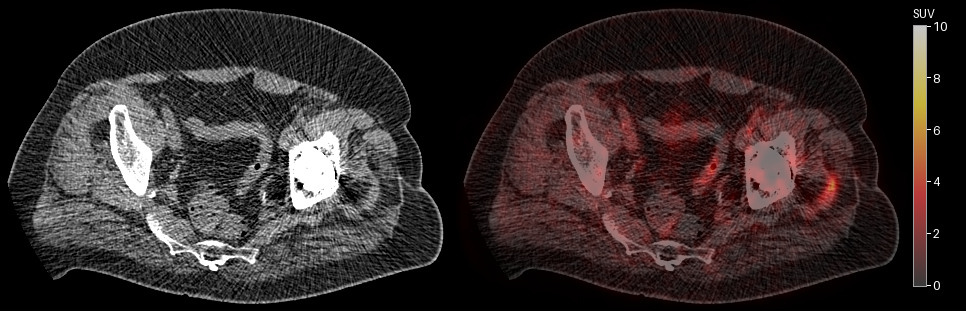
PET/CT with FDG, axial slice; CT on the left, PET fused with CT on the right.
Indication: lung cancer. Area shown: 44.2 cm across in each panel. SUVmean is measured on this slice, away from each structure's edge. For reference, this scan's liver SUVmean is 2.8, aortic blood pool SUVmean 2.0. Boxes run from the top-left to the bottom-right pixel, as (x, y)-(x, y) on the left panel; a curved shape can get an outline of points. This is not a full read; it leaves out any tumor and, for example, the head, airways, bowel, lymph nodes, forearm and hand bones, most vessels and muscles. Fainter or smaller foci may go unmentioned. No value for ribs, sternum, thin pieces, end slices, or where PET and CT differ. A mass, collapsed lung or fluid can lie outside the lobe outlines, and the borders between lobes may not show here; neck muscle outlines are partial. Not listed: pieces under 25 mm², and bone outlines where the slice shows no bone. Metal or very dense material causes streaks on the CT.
The slice passes through the pelvis.
Left external iliac or femoral artery at (292, 116)-(305, 128). Right external iliac artery: (161, 105)-(174, 127). Left external iliac or femoral vein at (280, 126)-(293, 147). The right external iliac vein is at (167, 122)-(180, 150). Left gluteus maximus, (258, 217)-(393, 276), SUVmean 0.6. The right gluteus maximus is at (37, 191)-(166, 265), SUVmean 0.8. Left gluteus medius: (349, 196)-(373, 216) and (380, 154)-(387, 176). Right gluteus medius (54, 109)-(123, 202): SUVmean 1.0. Left gluteus minimus: outline (357, 146) (364, 146) (362, 165) (344, 196) (338, 199) (345, 187) (346, 174). The right gluteus minimus is at (89, 102)-(119, 178), SUVmean 0.9. Left iliopsoas (304, 111)-(359, 135): SUVmean 1.1. The right iliopsoas is at (109, 86)-(163, 147), SUVmean 1.1. The left hip bone is at (289, 131)-(339, 208), SUVmean 1.1. The right ilium is at (109, 105)-(151, 196) and (147, 216)-(154, 227), SUVmean 1.2. Sacrum outline (158, 229) (181, 245) (193, 246) (213, 240) (235, 249) (257, 249) (256, 255) (253, 262) (232, 256) (212, 270) (201, 264) (191, 252) (172, 255) (171, 248) (157, 235): SUVmean 0.7. Left femur: (308, 163)-(321, 177).
There is increased uptake at (372, 179)-(378, 191) (peak SUV 5.3 in this picture).